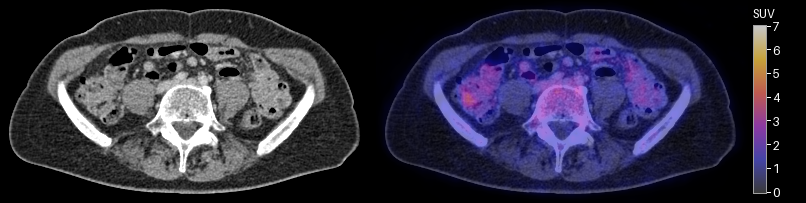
[18F]FDG PET/CT, transverse slice; CT on the left, PET fused with CT on the right.
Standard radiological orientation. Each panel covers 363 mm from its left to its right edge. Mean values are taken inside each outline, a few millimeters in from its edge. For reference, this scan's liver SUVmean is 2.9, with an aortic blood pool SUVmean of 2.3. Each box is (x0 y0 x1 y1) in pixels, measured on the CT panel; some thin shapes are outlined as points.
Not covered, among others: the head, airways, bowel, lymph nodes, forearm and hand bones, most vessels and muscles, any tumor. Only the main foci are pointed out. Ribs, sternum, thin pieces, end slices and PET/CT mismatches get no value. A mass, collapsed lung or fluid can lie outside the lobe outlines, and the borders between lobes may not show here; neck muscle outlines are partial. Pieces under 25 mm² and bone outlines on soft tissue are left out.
Level of the iliac crests.
Left common iliac artery at (198 74 209 84). Right common iliac artery: (175 72 186 81). Left common iliac vein: (183 79 197 85). The right common iliac vein is at (156 80 171 93). Left deep back muscles (190 143 249 179): SUVmean about 0.8. Right deep back muscles, (116 139 177 178), SUVmean about 0.8. The left psoas is at (215 80 246 115), SUVmean about 1.1. Right psoas, (123 80 154 113), SUVmean about 1.0. Left ilium outline 310,83 314,88 314,99 305,115 276,147 258,155 256,151 260,142 295,110: SUVmean about 1.5. Right ilium outline 58,82 63,82 69,99 82,116 111,140 109,145 98,144 76,127 59,102: SUVmean about 1.5. The vertebra is at (146 85 223 172), SUVmean about 2.2.